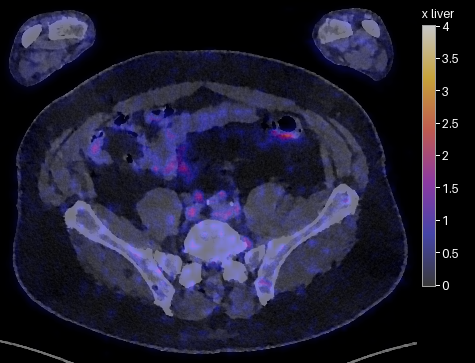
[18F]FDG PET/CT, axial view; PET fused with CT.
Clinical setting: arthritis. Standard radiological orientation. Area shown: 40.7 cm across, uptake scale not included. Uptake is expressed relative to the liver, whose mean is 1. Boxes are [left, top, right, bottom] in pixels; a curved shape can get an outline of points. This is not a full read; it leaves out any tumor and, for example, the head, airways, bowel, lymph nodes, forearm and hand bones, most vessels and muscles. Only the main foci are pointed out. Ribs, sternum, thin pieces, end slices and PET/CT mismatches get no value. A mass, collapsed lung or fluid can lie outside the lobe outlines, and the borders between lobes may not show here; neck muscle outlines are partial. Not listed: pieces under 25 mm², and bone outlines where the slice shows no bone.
Pelvic level.
[{"structure": "left iliac artery", "location": "[230, 201, 240, 214]"}, {"structure": "right iliac artery", "location": "[206, 191, 225, 206]"}, {"structure": "left iliac vein", "location": "[213, 204, 235, 220]", "uptake": "mean uptake 1.0 times the liver's"}, {"structure": "right iliac vein", "location": "[186, 202, 202, 220]"}, {"structure": "left deep back muscles", "location": "[223, 284, 254, 315]", "uptake": "mean uptake 0.4 times the liver's"}, {"structure": "right deep back muscles", "location": "[176, 285, 211, 317]", "uptake": "mean uptake 0.2 times the liver's"}, {"structure": "left gluteus medius", "location": "[279, 218, 354, 289]", "uptake": "mean uptake 0.2 times the liver's"}, {"structure": "right gluteus medius", "location": "[72, 239, 148, 295]", "uptake": "mean uptake 0.2 times the liver's"}, {"structure": "left iliopsoas", "location": "[244, 184, 331, 235]", "uptake": "mean uptake 0.2 times the liver's"}, {"structure": "right iliopsoas", "location": "[96, 190, 180, 246]", "uptake": "mean uptake 0.2 times the liver's"}, {"structure": "left ilium", "location": "outline 340,184 348,185 357,193 359,198 354,212 293,247 278,267 272,297 265,304 261,303 255,281 267,244 272,239 292,235 314,221 329,201 333,188", "uptake": "mean uptake 0.5 times the liver's"}, {"structure": "right ilium", "location": "outline 76,201 89,204 98,220 122,241 136,248 151,248 158,271 174,288 169,301 171,315 155,303 149,284 131,261 111,247 90,240 74,227 67,226 66,211", "uptake": "mean uptake 0.5 times the liver's"}, {"structure": "sacrum", "location": "[153, 251, 200, 280] and [244, 245, 265, 269] and [230, 261, 243, 269]", "uptake": "mean uptake 0.5 times the liver's"}, {"structure": "vertebra", "location": "[184, 219, 245, 260] and [224, 265, 237, 278] and [189, 275, 200, 284]", "uptake": "mean uptake 0.6 times the liver's"}]